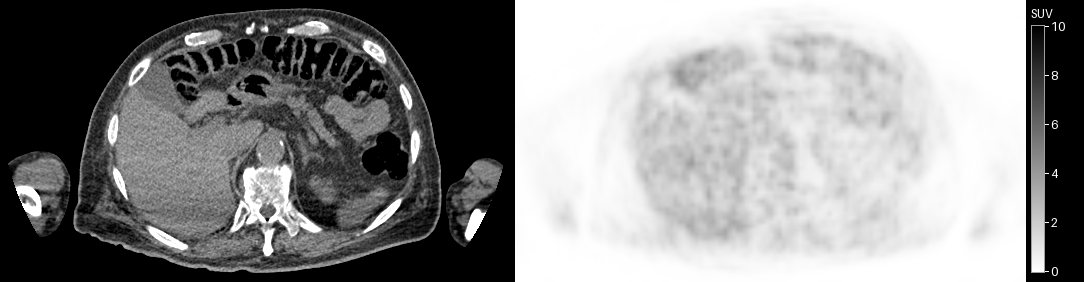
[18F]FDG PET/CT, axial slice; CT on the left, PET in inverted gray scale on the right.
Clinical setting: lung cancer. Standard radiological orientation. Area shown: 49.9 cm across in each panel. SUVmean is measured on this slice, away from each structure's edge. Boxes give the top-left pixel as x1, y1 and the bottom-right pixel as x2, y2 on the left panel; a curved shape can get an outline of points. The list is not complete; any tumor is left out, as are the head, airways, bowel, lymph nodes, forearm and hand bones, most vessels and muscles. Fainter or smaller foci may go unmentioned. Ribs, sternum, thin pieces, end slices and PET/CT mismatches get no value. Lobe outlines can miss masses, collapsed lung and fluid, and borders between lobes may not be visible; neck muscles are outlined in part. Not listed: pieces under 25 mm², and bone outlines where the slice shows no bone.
Abdominal level.
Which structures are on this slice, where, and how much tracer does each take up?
[{"structure": "left adrenal gland", "location": "x1=297 y1=138 x2=317 y2=166"}, {"structure": "gallbladder", "location": "x1=135 y1=64 x2=180 y2=113", "uptake": "SUVmean 1.8"}, {"structure": "left kidney", "location": "x1=311 y1=177 x2=333 y2=200"}, {"structure": "liver", "location": "x1=117 y1=87 x2=262 y2=234", "uptake": "SUVmean 2.2"}, {"structure": "pancreas", "location": "outline 288,97 302,97 310,103 323,126 340,145 332,148 321,139 308,118 286,102", "uptake": "SUVmean 1.2"}, {"structure": "spleen", "location": "x1=335 y1=186 x2=388 y2=226", "uptake": "SUVmean 1.6"}, {"structure": "stomach", "location": "x1=229 y1=69 x2=305 y2=105", "uptake": "SUVmean 1.6"}, {"structure": "aorta", "location": "x1=255 y1=132 x2=283 y2=163", "uptake": "SUVmean 2.2"}, {"structure": "inferior vena cava", "location": "x1=224 y1=138 x2=245 y2=159", "uptake": "SUVmean 2.1"}, {"structure": "portal and splenic vein", "location": "x1=194 y1=118 x2=222 y2=133 and x1=306 y1=127 x2=317 y2=145"}, {"structure": "left deep back muscles", "location": "x1=274 y1=231 x2=331 y2=254", "uptake": "SUVmean 1.2"}, {"structure": "right deep back muscles", "location": "x1=211 y1=231 x2=262 y2=254", "uptake": "SUVmean 1.1"}, {"structure": "left humerus", "location": "x1=465 y1=209 x2=484 y2=239", "uptake": "SUVmean 0.7"}, {"structure": "right humerus", "location": "x1=16 y1=186 x2=41 y2=216", "uptake": "SUVmean 0.4"}, {"structure": "vertebrae (parts of two levels)", "location": "x1=245 y1=170 x2=297 y2=236 and x1=261 y1=227 x2=274 y2=254", "uptake": "SUVmean 1.7"}, {"structure": "right ribs", "location": "x1=129 y1=60 x2=148 y2=85 and x1=109 y1=115 x2=117 y2=145 and x1=114 y1=169 x2=126 y2=199 and x1=230 y1=202 x2=248 y2=231 and x1=149 y1=227 x2=187 y2=248"}, {"structure": "left ribs", "location": "x1=368 y1=43 x2=385 y2=62 and x1=400 y1=86 x2=411 y2=108 and x1=412 y1=132 x2=417 y2=163 and x1=361 y1=200 x2=399 y2=233 and x1=289 y1=205 x2=321 y2=231"}]